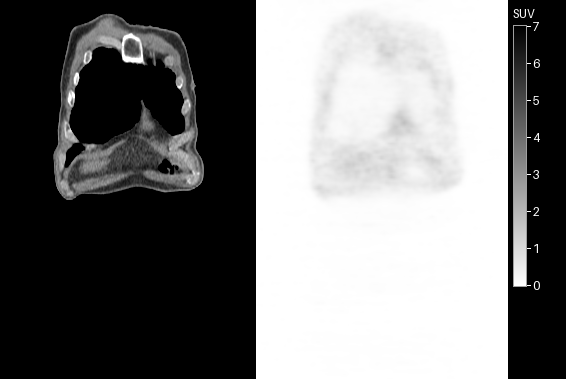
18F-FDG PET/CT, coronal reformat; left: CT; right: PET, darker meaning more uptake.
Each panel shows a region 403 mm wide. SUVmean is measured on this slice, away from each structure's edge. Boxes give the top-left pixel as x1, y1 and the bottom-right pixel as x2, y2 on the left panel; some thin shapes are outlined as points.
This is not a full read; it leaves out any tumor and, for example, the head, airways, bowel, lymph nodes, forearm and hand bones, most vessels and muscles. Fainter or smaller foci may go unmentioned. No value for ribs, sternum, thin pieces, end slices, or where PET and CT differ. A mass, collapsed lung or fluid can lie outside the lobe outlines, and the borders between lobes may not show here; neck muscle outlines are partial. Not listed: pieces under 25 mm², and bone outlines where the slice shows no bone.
The plane lies in the front part of the trunk.
Liver at x1=79 y1=158 x2=109 y2=173. The right lower lobe is at x1=65 y1=146 x2=78 y2=164. Right middle lobe x1=70 y1=92 x2=139 y2=142 and x1=74 y1=144 x2=82 y2=149: SUVmean 0.2. Left upper lobe x1=139 y1=62 x2=183 y2=134: SUVmean 0.3. The right upper lobe is at x1=76 y1=49 x2=141 y2=100, SUVmean 0.2. Right ventricle at x1=144 y1=120 x2=147 y2=125. Sternum: x1=121 y1=34 x2=142 y2=61. Right ribs: x1=84 y1=53 x2=89 y2=61 and x1=74 y1=73 x2=78 y2=83 and x1=68 y1=92 x2=73 y2=104 and x1=64 y1=126 x2=67 y2=130.